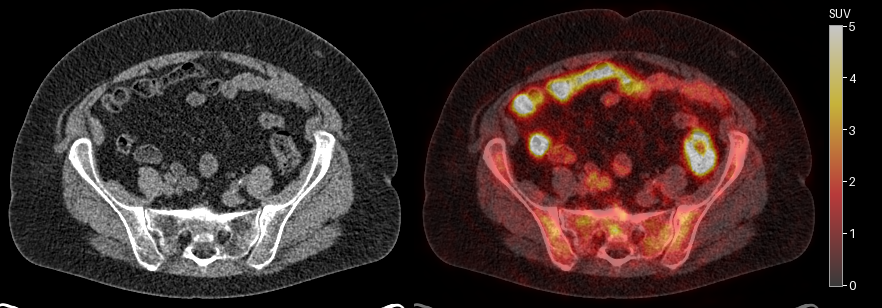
[18F]FDG PET/CT, transverse slice; CT on the left, PET fused with CT on the right.
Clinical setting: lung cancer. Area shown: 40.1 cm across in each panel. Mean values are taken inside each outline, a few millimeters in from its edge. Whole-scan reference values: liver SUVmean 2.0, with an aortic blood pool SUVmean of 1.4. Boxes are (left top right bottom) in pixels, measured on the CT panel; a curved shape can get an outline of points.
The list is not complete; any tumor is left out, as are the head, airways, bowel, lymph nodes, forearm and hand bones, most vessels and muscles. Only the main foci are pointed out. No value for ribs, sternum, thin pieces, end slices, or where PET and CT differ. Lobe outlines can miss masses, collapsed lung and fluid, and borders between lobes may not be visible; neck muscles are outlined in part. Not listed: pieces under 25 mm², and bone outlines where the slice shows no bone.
Pelvic level.
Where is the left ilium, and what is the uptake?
Outline 315,131 333,135 328,168 286,218 271,261 260,268 252,267 247,260 255,248 261,212 264,206 282,205 303,187 317,150; SUVmean about 2.0.
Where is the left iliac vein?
At (223 191 243 205).
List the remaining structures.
Right iliac artery: (163 172 176 182)
Left gluteus minimus: (303 181 323 202)
Right gluteus maximus: (86 234 133 262); SUVmean about 0.5
Right iliacus: (106 181 145 204); SUVmean about 0.9
Right deep back muscles: (167 257 199 274); SUVmean about 0.7
Left deep back muscles: (209 262 239 276); SUVmean about 0.7
Right psoas: (138 168 162 197); SUVmean about 0.8
Right ilium: outline 83,137 91,141 92,165 106,190 124,205 142,206 145,211 146,230 163,257 156,270 149,270 138,262 118,212 73,167 70,148; SUVmean about 1.9
Left gluteus maximus: outline 329,226 339,228 339,234 330,245 290,264 275,264 286,249 305,242; SUVmean about 0.5
Left iliac artery: (238 175 246 185)
Right gluteus medius: (63 168 126 242); SUVmean about 0.7
Left gluteus medius: outline 338,157 345,158 350,172 351,197 345,210 327,217 293,241 283,242 287,223 326,185; SUVmean about 0.5
Left iliopsoas: outline 312,148 313,164 302,187 293,196 282,202 270,202 247,190 247,175 257,166 265,166 273,178 268,194 273,195 300,173 311,156; SUVmean about 0.8
Sacrum: (144 208 259 267); SUVmean about 2.2
Right iliac vein: (163 183 173 194)
Further areas of uptake in the abdomen or pelvis: (272 131 300 173), (136 65 201 99), (116 135 134 154), (100 95 119 113) and (203 72 216 83); highest among them: peak over SUV 5, where the scale ends.